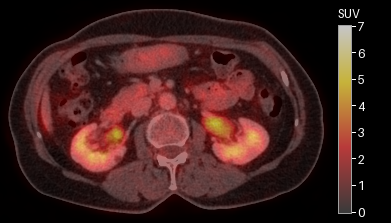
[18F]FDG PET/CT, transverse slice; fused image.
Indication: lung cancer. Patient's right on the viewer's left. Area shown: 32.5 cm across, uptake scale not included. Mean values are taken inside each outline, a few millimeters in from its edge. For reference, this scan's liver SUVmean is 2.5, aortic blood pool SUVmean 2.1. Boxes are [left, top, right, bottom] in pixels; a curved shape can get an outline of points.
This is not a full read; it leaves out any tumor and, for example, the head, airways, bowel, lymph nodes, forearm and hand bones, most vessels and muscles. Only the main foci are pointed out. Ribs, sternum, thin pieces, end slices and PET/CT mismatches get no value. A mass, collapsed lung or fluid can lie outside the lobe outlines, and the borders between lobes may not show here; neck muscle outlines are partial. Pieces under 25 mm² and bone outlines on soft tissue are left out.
Abdomen.
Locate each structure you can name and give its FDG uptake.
Structures:
- Left kidney: [213, 118, 269, 163]; SUVmean 3.1, above the liver
- Right kidney: [70, 124, 126, 171]; SUVmean 3.0, above the liver
- Liver: [41, 90, 52, 131]
- Pancreas: [113, 82, 152, 107]; SUVmean 2.0, below the liver
- Stomach: [111, 44, 187, 72]; SUVmean 1.7, below the liver
- Aorta: [159, 93, 175, 107]
- Inferior vena cava: [130, 98, 150, 115]; SUVmean 1.9, below the liver
- Left deep back muscles: [179, 161, 238, 194]; SUVmean 0.7
- Right deep back muscles: [107, 167, 167, 198]; SUVmean 0.8
- Left psoas: [191, 122, 203, 149]
- Right psoas: [134, 128, 146, 155]
- Vertebra: [147, 113, 189, 146] and outline 184,153 186,155 184,161 175,165 175,174 173,175 175,188 171,189 170,170 164,164 159,164 158,158 173,159; SUVmean 1.5
- Left rib: [282, 72, 286, 83]
On PET there is increased uptake at [228, 148, 237, 153] and [249, 134, 255, 138], in or next to the left kidney (highest among them: peak SUV 4.3 in this picture). Increased uptake in or close to the right kidney lies at [112, 130, 120, 138]; peak SUV 4.9 in this picture.
There is also increased uptake at [207, 119, 223, 132] (peak SUV 5.2 in this picture).